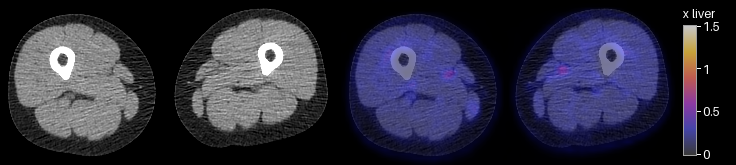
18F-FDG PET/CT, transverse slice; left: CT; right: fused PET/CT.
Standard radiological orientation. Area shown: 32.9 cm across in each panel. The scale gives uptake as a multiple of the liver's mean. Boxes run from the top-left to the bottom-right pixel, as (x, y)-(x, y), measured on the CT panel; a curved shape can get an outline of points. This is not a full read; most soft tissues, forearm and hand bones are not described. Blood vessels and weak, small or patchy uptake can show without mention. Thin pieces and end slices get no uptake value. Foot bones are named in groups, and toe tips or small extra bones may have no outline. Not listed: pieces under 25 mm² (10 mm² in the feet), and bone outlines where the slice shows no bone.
Thigh level.
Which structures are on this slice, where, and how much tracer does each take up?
[{"structure": "left femur", "location": "(258, 42)-(283, 75)", "uptake": "mean uptake 0.1 times the liver's"}, {"structure": "right femur", "location": "(49, 46)-(74, 79)", "uptake": "mean uptake 0.1 times the liver's"}]